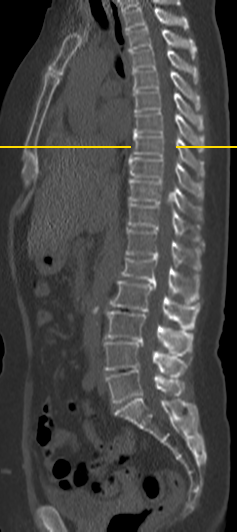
Sagittal CT along the spine; the yellow line, broken over the vertebra, marks the level of the next picture.
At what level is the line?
The line runs through the body of T8.
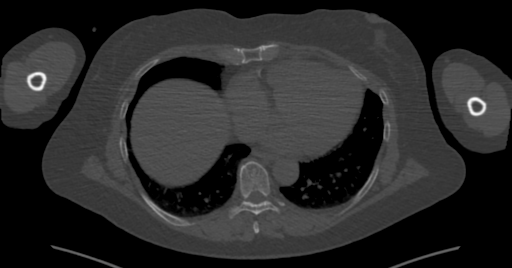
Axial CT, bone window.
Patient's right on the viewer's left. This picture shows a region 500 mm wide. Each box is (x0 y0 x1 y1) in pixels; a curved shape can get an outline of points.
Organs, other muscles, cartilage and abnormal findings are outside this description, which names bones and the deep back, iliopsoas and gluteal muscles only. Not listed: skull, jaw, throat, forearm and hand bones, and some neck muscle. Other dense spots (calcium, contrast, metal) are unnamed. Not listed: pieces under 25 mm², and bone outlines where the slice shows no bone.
| Structure | Location |
|---|---|
| part of T7 | (254 222 257 231) |
| T8 | (240 161 270 196) and (229 202 279 217) |
| left rib 5 | (349 66 365 79) |
| left rib 6 | (380 89 387 104) |
| left rib 7 | (383 121 390 140) |
| left rib 8 | (341 166 377 213) |
| right rib 5 | (135 60 157 77) |
| right rib 6 | (120 100 126 117) |
| right rib 7 | (120 137 126 160) |
| right rib 8 | outline 141,194 145,195 161,211 190,224 175,225 166,221 144,201 |
| sternum | (239 46 265 62) |
| left humerus | (466 96 486 116) |
| right humerus | (26 71 47 91) |
| left paraspinal muscles | (261 212 308 231) |
| right paraspinal muscles | (206 212 251 236) |